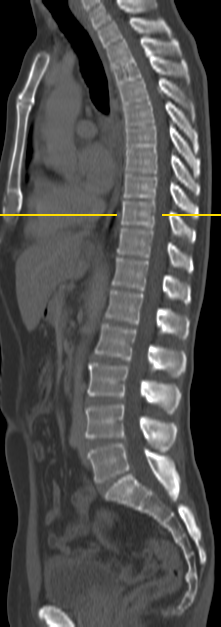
The yellow line on this side view shows where the following axial slice lies.
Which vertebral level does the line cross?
The line runs through the body of T10.
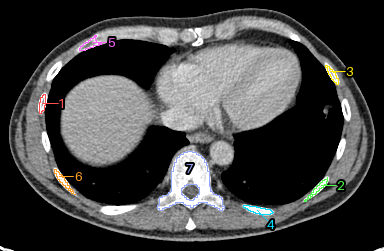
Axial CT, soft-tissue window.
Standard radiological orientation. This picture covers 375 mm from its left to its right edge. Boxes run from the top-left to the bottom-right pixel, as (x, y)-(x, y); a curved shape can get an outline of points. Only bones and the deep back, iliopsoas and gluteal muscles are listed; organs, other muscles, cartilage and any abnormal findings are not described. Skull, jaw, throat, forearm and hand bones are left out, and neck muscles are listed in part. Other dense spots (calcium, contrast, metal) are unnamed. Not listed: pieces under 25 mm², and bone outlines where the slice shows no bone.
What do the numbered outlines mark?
1: right 7th rib
2: left 9th rib
3: left 6th rib
4: left 10th rib
5: right 5th rib
6: right 9th rib
7: T10 vertebra
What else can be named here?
Part of T9: (187, 219)-(193, 228)
Left 7th rib: (342, 100)-(349, 119)
Left 8th rib: (337, 140)-(344, 159)
Right 6th rib: (46, 63)-(59, 81)
Right 8th rib: (42, 132)-(49, 151)
Right 10th rib: (102, 206)-(135, 214)
Left deep back muscles: (196, 208)-(250, 227)
Right deep back muscles: (134, 206)-(186, 228)